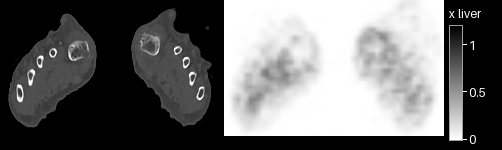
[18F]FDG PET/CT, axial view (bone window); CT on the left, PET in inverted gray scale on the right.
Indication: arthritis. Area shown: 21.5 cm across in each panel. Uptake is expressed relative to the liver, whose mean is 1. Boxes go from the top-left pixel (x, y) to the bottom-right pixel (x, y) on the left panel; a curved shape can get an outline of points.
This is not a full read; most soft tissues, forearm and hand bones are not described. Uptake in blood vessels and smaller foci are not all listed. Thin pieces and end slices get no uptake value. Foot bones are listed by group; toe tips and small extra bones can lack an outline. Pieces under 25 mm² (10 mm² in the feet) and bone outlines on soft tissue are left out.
The slice passes through the ankles or feet.
The left metatarsal bones are at (139, 32) to (161, 55) and (188, 70) to (196, 85) and (197, 86) to (204, 98) and (182, 55) to (190, 68) and (174, 44) to (182, 54), mean uptake 0.2 times the liver's. Right metatarsal bones, (68, 37) to (89, 60) and (27, 53) to (44, 85) and (16, 83) to (24, 102) and (48, 47) to (56, 57), mean uptake 0.1 times the liver's.